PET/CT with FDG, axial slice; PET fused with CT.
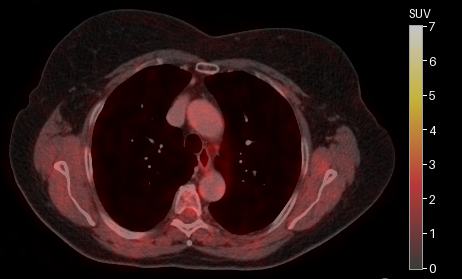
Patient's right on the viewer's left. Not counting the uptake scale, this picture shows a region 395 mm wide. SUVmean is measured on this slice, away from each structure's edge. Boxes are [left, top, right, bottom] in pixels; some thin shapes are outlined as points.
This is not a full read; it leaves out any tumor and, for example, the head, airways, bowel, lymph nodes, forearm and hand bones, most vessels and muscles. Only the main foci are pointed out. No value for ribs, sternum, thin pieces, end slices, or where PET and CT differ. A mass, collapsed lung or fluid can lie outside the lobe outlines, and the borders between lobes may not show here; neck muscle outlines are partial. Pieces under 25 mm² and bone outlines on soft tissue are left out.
Chest.
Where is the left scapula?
Outline 329,169 336,172 335,177 322,188 317,201 308,211 289,227 292,221 317,198 325,173.
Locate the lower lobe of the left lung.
Outline 211,203 223,216 250,226 254,228 253,230 244,233 231,232 214,218 209,208.
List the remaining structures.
Right paraspinal muscles: [157, 228, 184, 244]; mean SUV 1.2
Left paraspinal muscles: [194, 229, 217, 245]; mean SUV 1.4
Aorta: [188, 99, 224, 138] and [198, 169, 225, 201]; mean SUV 1.5
Sternum: [196, 63, 218, 73]
Upper lobe of the left lung: [205, 72, 301, 228]; mean SUV 0.4
Right ribs: [142, 51, 161, 69] and [89, 102, 104, 124] and [85, 148, 91, 181] and [103, 214, 142, 238]
Vertebra: [175, 185, 201, 216] and [171, 219, 216, 235]; mean SUV 1.7
Right scapula: outline 59,161 63,161 67,165 71,195 90,216 93,224 88,221 71,198 66,177 54,166
Upper lobe of the right lung: [92, 65, 196, 228]; mean SUV 0.4
Left ribs: [263, 85, 285, 100] and [302, 142, 307, 175] and [268, 194, 296, 232]